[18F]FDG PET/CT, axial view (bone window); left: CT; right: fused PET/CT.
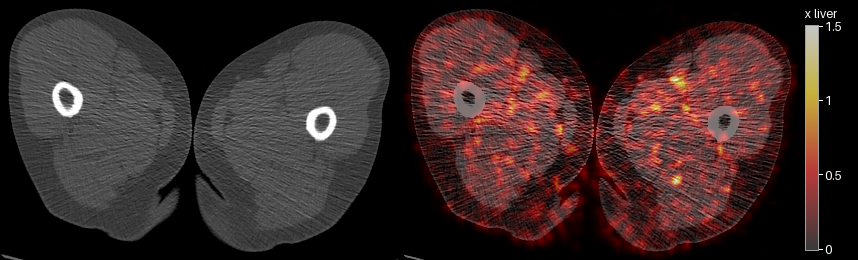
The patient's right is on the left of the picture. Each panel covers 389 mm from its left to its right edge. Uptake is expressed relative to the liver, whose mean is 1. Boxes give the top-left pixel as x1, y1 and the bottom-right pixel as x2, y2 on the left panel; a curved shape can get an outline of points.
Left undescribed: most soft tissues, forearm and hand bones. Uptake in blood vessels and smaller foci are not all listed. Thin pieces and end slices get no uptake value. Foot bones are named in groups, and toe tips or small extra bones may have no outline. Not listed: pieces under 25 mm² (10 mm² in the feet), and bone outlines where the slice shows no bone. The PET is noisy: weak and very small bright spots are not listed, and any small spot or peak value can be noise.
Thighs.
Structures:
Left gluteus maximus: x1=262 y1=164 x2=325 y2=223; mean uptake 0.2 times the liver's
Right gluteus maximus: x1=66 y1=165 x2=111 y2=203; mean uptake 0.2 times the liver's
Left femur: x1=305 y1=105 x2=337 y2=141; mean uptake 0.1 times the liver's
Right femur: x1=51 y1=80 x2=83 y2=117; mean uptake 0.1 times the liver's
There is a focus of increased uptake in the left thigh (peak above 1.5 times the liver's mean, the top of the scale), at x1=267 y1=76 x2=285 y2=87. Blood vessels and other physiologic uptake can look like this, as can disease.